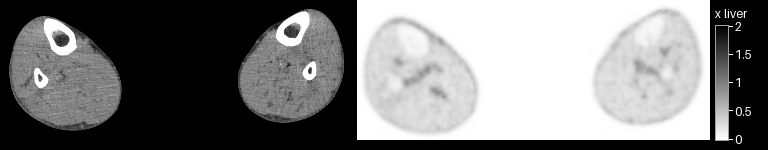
[18F]FDG PET/CT, transverse slice; left: CT; right: PET, darker meaning more uptake.
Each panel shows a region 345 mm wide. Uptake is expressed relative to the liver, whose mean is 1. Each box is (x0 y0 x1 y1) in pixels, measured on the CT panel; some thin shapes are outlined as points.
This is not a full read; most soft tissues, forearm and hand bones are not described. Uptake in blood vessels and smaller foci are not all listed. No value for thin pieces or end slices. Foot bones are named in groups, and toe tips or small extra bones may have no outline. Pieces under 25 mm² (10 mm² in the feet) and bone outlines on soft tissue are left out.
Lower legs.
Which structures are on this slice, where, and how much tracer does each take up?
[{"structure": "left fibula", "location": "(302 62 316 80)"}, {"structure": "right fibula", "location": "(34 68 47 88)"}, {"structure": "left tibia", "location": "(276 11 309 46)", "uptake": "mean uptake 0.1 times the liver's"}, {"structure": "right tibia", "location": "(43 18 76 55)", "uptake": "mean uptake 0.1 times the liver's"}]